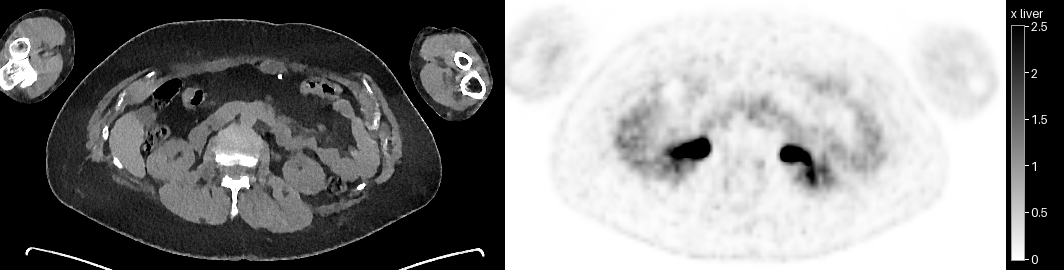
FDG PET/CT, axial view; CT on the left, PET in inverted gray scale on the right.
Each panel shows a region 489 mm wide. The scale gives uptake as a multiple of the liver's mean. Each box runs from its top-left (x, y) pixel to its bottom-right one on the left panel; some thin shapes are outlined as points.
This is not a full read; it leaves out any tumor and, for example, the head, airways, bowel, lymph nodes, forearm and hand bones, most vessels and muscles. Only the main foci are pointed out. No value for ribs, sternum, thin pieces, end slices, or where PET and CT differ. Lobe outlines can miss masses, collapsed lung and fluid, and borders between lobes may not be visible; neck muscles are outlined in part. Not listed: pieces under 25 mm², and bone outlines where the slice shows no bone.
Abdomen.
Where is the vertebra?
At (222, 158) to (249, 164) and outline (226, 176) (232, 181) (238, 181) (245, 176) (248, 179) (248, 189) (242, 186) (235, 196) (235, 209) (237, 210) (235, 215) (230, 214) (232, 192) (228, 187) (222, 186) (222, 179).
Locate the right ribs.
At (103, 127) to (106, 138) and (114, 159) to (122, 167).
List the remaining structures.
Left psoas muscle: (261, 154) to (267, 170)
Gallbladder: (136, 107) to (152, 123)
Left paraspinal muscles: (240, 187) to (307, 230); about 0.1 x liver
Left rib: (357, 184) to (364, 189)
IVC: (212, 113) to (234, 126)
Right paraspinal muscles: (163, 184) to (228, 221); about 0.2 x liver
Left kidney: (284, 155) to (324, 192); about 1.6 x liver
Liver: (109, 112) to (145, 177); mean uptake on this slice 1.0 times the whole liver's mean
Aorta: (239, 112) to (255, 124)
Right kidney: (147, 141) to (192, 178); about 2.2 x liver
Right psoas muscle: (201, 147) to (213, 170)
On PET there is increased uptake at (275, 145) to (310, 183), in or next to the left kidney (peak above the display maximum of 2.5 x liver). On PET there is increased uptake at (164, 137) to (204, 161), in or next to the right kidney (peak above the display maximum of 2.5 x liver).